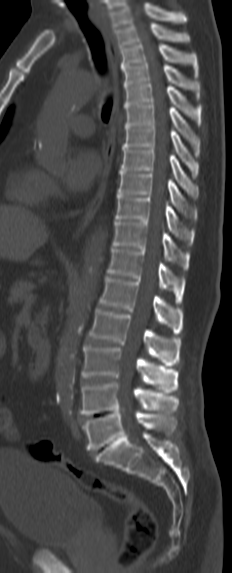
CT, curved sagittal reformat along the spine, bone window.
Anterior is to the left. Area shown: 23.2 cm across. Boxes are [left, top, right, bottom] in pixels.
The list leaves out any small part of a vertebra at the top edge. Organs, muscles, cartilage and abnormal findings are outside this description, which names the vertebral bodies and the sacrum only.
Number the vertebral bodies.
T1: [111, 9, 131, 25]. T2: [117, 28, 136, 44]. T3 at [123, 46, 143, 62]. T4: [125, 66, 147, 83]. The T5 vertebra is at [126, 84, 152, 104]. The T6 vertebra is at [126, 105, 153, 125]. The T7 vertebra is at [126, 129, 153, 146]. The T8 vertebra is at [123, 150, 153, 170]. T9: [120, 174, 152, 194]. T10: [117, 198, 149, 221]. T11: [114, 222, 146, 245]. The T12 vertebra is at [109, 249, 143, 275]. The L1 vertebra is at [102, 279, 136, 308]. L2 at [92, 311, 130, 341]. L3: [84, 346, 121, 374]. L4: [83, 384, 117, 413]. L5: [85, 414, 121, 449]. The sacrum and coccyx are at [96, 432, 189, 563].